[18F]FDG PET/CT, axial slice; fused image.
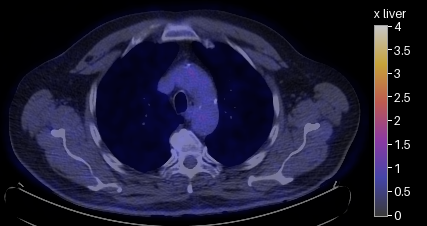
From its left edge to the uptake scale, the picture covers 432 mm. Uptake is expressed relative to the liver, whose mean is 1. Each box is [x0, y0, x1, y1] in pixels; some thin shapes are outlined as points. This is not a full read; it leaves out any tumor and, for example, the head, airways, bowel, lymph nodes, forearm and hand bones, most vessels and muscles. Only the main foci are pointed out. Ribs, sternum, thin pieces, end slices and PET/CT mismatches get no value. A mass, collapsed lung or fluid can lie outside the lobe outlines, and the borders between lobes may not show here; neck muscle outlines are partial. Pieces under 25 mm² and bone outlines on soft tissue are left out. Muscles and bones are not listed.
The slice passes through the chest.
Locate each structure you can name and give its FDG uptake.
Lower lobe of the left lung at [205, 137, 250, 164]. Lower lobe of the right lung: outline 168,151 167,159 156,168 148,170 137,169. Upper lobe of the left lung, [194, 43, 272, 154], about 0.3 x liver. The upper lobe of the right lung is at [96, 44, 180, 169], about 0.3 x liver. Aorta, [176, 66, 218, 134], about 0.8 x liver.